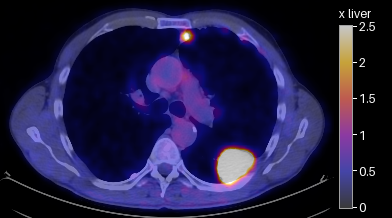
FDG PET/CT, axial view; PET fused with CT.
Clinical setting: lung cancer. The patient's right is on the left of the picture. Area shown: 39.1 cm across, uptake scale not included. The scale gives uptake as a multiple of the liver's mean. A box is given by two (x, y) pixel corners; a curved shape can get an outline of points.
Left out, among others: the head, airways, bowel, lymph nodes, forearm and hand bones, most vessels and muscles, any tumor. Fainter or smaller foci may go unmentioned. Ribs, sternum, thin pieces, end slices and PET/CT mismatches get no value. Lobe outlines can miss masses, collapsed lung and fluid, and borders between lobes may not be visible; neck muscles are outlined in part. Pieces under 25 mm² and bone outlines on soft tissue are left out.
Thoracic level.
Left lower lobe (182, 133)-(229, 182): mean uptake 0.3 times the liver's. Right lower lobe, outline (161, 115) (168, 116) (169, 124) (155, 139) (140, 170) (133, 171) (124, 179) (106, 180) (98, 177) (89, 168) (87, 163) (105, 160) (135, 146) (151, 128) (156, 117), mean uptake 0.3 times the liver's. Left upper lobe (180, 28)-(277, 157): mean uptake 0.2 times the liver's. Right upper lobe, (64, 26)-(178, 162), mean uptake 0.2 times the liver's. The aorta is at (152, 56)-(182, 87) and (171, 120)-(196, 147), mean uptake 0.7 times the liver's. The pulmonary artery is at (184, 80)-(209, 119), mean uptake 0.7 times the liver's. Left deep back muscles (168, 182)-(196, 200): mean uptake 0.6 times the liver's. Right deep back muscles (134, 180)-(159, 198): mean uptake 0.5 times the liver's. Left scapula: outline (304, 119) (307, 125) (303, 135) (278, 162) (264, 173) (268, 165) (279, 160) (284, 155) (288, 147) (287, 144) (297, 134) (300, 123). The right scapula is at outline (30, 127) (37, 129) (42, 141) (50, 148) (59, 161) (73, 167) (78, 174) (58, 162) (43, 143) (35, 141) (27, 132) (27, 129). Sternum: (156, 18)-(190, 28). The vertebrae (parts of two levels) are at (151, 138)-(178, 164) and (151, 166)-(163, 179) and (166, 167)-(178, 180) and (160, 180)-(170, 194) and (137, 180)-(144, 185) and (183, 181)-(191, 186). Right ribs at (90, 27)-(107, 40) and (59, 67)-(68, 83) and (55, 100)-(62, 118) and (61, 135)-(72, 156) and outline (148, 160) (151, 164) (150, 170) (129, 188) (104, 188) (93, 183) (97, 179) (107, 183) (127, 180) (142, 170). The left ribs are at (239, 31)-(257, 46) and (274, 67)-(283, 87) and (277, 104)-(285, 120) and (266, 135)-(278, 156) and outline (180, 161) (193, 176) (209, 184) (227, 184) (252, 175) (238, 188) (222, 191) (201, 189) (178, 169).
There is a focus of increased uptake in the left lung field, in or next to the left lower lobe (peak over 2.5 x liver, where the scale ends), at (215, 147)-(255, 183). Focal uptake in the left lung field, in or next to the left upper lobe, at (181, 30)-(193, 41): peak over 2.5 x liver, where the scale ends.